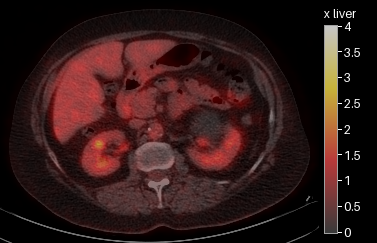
[18F]FDG PET/CT, transverse slice; fused image.
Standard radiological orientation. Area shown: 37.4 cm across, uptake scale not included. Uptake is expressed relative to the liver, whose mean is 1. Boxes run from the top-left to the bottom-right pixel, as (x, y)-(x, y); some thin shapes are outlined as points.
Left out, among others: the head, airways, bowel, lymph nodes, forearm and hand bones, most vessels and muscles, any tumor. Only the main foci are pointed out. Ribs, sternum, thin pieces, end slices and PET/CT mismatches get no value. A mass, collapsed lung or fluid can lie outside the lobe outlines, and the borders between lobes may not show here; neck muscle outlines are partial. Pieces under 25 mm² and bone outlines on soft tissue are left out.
Abdominal level.
Left kidney (186, 123)-(240, 169): mean uptake 1.2 times the liver's. The right kidney is at (81, 130)-(124, 175), mean uptake 1.3 times the liver's. Liver, (53, 42)-(124, 143) and (125, 39)-(176, 67), mean uptake on this slice 1.1 times the whole liver's mean. Pancreas (131, 88)-(158, 116): mean uptake 0.8 times the liver's. Spleen at (250, 147)-(255, 156). The stomach is at (128, 42)-(202, 84), mean uptake 0.4 times the liver's. Aorta at (148, 123)-(162, 137). The inferior vena cava is at (128, 119)-(143, 128). Left deep back muscles (164, 183)-(218, 211): mean uptake 0.3 times the liver's. Right deep back muscles, (100, 190)-(155, 213), mean uptake 0.3 times the liver's. Left psoas: (176, 153)-(185, 171). The right psoas is at (128, 157)-(136, 179). The vertebrae (parts of two levels) are at (136, 143)-(167, 154) and (140, 159)-(172, 171) and (149, 179)-(168, 207). Right rib at (49, 150)-(59, 168). Left ribs at (270, 111)-(273, 122) and (250, 157)-(261, 172) and (217, 181)-(227, 183).
On PET there is increased uptake at (96, 142)-(101, 146), in or next to the right kidney (peak uptake 2.4 times the liver's mean).